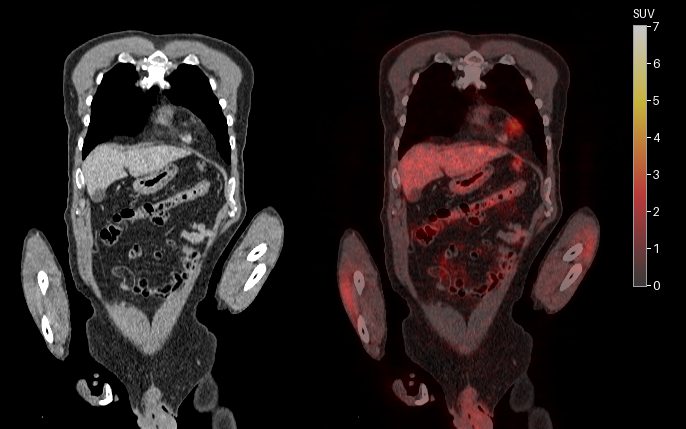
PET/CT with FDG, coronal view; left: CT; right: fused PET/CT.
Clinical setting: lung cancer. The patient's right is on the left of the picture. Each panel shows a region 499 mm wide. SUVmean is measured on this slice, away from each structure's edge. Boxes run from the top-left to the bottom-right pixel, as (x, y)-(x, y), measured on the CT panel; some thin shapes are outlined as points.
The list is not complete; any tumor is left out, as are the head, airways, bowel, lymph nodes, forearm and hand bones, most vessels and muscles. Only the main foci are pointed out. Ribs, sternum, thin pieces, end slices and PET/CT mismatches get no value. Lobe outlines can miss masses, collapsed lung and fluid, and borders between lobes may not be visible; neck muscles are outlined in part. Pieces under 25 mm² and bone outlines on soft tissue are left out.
The plane lies in the front part of the trunk.
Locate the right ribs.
At (96, 73)-(101, 83) and (86, 96)-(91, 106) and (84, 116)-(88, 126) and (79, 137)-(82, 149) and (76, 169)-(82, 186).
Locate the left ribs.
At (209, 81)-(215, 89) and (219, 99)-(225, 108) and (227, 116)-(231, 126) and (230, 137)-(234, 147) and (229, 178)-(234, 190).
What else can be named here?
Right upper lobe: (99, 64)-(139, 95) and (149, 88)-(156, 95); SUVmean about 0.2, well below the liver
Gallbladder: (92, 187)-(105, 201); SUVmean about 1.1, below the liver
Right lower lobe: (82, 126)-(114, 156); SUVmean about 0.2, well below the liver
Stomach: (133, 163)-(177, 194); SUVmean about 1.3, below the liver
Right ventricle: (159, 111)-(191, 141)
Liver: (82, 144)-(189, 196); SUVmean about 1.9
Left upper lobe: (166, 66)-(229, 162); SUVmean about 0.2, well below the liver
Right middle lobe: (89, 88)-(154, 136); SUVmean about 0.2, well below the liver
Sternum: (144, 51)-(168, 87)